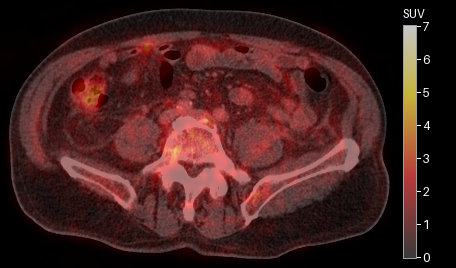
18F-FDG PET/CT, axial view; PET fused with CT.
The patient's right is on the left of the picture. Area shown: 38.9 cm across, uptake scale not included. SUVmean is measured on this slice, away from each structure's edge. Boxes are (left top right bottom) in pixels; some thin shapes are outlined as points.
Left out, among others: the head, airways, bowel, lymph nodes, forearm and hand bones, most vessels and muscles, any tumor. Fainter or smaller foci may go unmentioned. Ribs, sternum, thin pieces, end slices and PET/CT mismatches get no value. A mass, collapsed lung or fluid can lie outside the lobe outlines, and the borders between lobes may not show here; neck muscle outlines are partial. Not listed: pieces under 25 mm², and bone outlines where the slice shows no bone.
Pelvic level.
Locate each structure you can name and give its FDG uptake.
[{"structure": "left common iliac artery", "location": "(214 109 228 120)"}, {"structure": "right common iliac artery", "location": "(175 100 191 111)"}, {"structure": "left common iliac vein", "location": "(180 109 210 119)"}, {"structure": "right common iliac vein", "location": "(158 109 176 125)"}, {"structure": "left deep back muscles", "location": "(198 198 237 237)", "uptake": "SUVmean about 1.0"}, {"structure": "right deep back muscles", "location": "(138 187 182 233)", "uptake": "SUVmean about 0.9"}, {"structure": "left gluteus medius", "location": "(263 172 342 216)", "uptake": "SUVmean about 0.8"}, {"structure": "right gluteus medius", "location": "(80 183 108 197)"}, {"structure": "left psoas", "location": "(234 123 279 165)", "uptake": "SUVmean about 1.5"}, {"structure": "left iliacus", "location": "outline 322,149 324,153 321,156 305,165 280,173 268,173 271,167 311,150", "uptake": "SUVmean about 1.1"}, {"structure": "right psoas", "location": "(115 117 157 159)", "uptake": "SUVmean about 1.3"}, {"structure": "right iliopsoas", "location": "(97 163 110 168)"}, {"structure": "left ilium", "location": "outline 343,137 350,137 359,147 357,162 350,169 332,169 286,186 261,206 257,216 245,225 241,204 261,178 308,166 324,157", "uptake": "SUVmean about 1.5"}, {"structure": "right ilium", "location": "outline 61,155 127,180 136,194 130,208 124,208 113,194 97,183 71,176 60,163", "uptake": "SUVmean about 1.5"}, {"structure": "sacrum", "location": "(232 170 250 183)"}, {"structure": "vertebra", "location": "outline 181,118 213,129 225,156 233,164 231,174 213,160 176,160 192,180 203,170 208,170 216,183 217,196 212,196 211,189 205,186 194,197 191,219 183,211 185,186 177,180 172,180 169,185 172,174 168,169 164,173 143,171 160,159 166,141 175,131 174,123", "uptake": "SUVmean about 2.3"}]